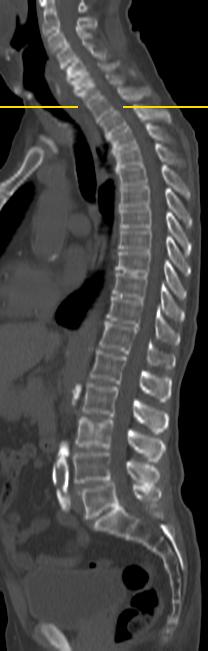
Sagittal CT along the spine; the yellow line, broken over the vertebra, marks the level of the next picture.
Level: T1.
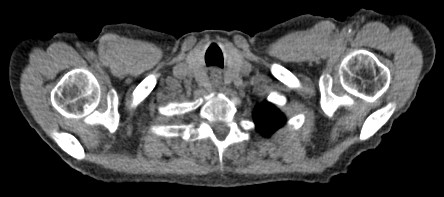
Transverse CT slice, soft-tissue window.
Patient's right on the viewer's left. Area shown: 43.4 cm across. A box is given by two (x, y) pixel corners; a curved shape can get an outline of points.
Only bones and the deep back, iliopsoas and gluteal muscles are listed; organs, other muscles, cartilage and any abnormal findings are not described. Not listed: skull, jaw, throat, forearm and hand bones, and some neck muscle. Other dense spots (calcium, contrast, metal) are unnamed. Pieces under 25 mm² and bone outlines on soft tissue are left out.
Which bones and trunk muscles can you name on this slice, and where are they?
Anatomy:
Part of C7: (204, 94)-(212, 99)
T1 vertebra: (200, 96)-(235, 121)
Part of T2: outline (232, 123) (248, 134) (248, 139) (230, 142) (223, 148) (222, 156) (211, 136) (192, 141) (186, 139) (190, 129) (206, 125) (218, 142) (225, 142)
Left 1st rib: (268, 94)-(285, 105)
Left 2nd rib: (288, 115)-(302, 128) and (241, 120)-(253, 128)
Right 1st rib: (160, 100)-(200, 114)
Right 2nd rib: (152, 126)-(184, 136)
Left clavicle: (270, 64)-(300, 88)
Right clavicle: (132, 74)-(156, 106)
Left humerus: (340, 49)-(389, 101)
Right humerus: (51, 68)-(100, 119)
Left scapula: (320, 78)-(357, 116) and (360, 103)-(394, 139)
Right scapula: (81, 95)-(118, 132) and (52, 131)-(83, 158)
Left deep back muscles: (226, 143)-(258, 168)
Right deep back muscles: (183, 140)-(216, 165)